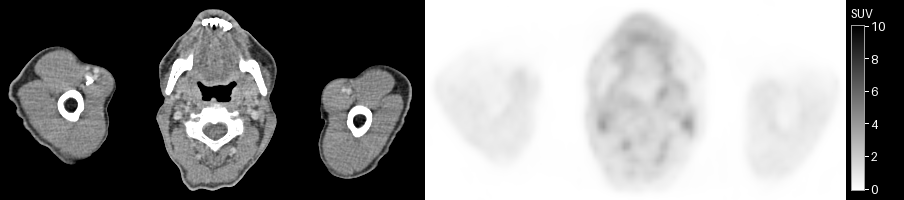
FDG PET/CT, transverse slice; left: CT; right: PET, darker meaning more uptake.
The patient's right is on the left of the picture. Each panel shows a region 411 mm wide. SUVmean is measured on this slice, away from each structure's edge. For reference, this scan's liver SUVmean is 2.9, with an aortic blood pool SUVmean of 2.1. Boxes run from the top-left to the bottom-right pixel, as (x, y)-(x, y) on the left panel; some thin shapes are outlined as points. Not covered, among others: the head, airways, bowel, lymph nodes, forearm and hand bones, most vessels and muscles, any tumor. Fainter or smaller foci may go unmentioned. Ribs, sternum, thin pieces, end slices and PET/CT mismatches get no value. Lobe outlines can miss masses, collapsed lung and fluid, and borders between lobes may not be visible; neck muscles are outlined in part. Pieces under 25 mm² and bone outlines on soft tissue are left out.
Level of the upper cervical spine.
Structures:
- Left humerus: (347, 106)-(371, 136); SUVmean 0.6
- Right humerus: (58, 90)-(83, 120); SUVmean 0.6
- Cervical vertebra: (185, 109)-(243, 149); SUVmean 1.6